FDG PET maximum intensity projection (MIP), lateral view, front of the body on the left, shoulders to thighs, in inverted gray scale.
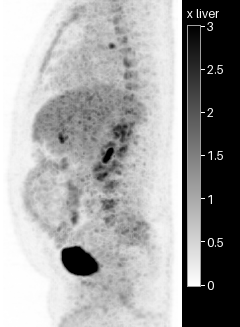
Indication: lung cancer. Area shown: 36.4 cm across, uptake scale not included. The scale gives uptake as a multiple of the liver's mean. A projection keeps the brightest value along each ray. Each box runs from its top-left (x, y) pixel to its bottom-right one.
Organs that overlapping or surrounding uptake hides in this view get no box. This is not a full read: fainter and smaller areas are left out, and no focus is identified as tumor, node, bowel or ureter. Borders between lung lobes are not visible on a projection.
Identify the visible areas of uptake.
Visible uptake, head to foot:
- Heart: (46, 49) to (112, 96); peak uptake 1.2 times the liver's mean
- Liver: (28, 81) to (148, 171); projected value about 1.3 x the liver's mean
- Urinary bladder: (60, 245) to (104, 279); peak above 3 times the liver's mean, the top of the scale
- Kidney region: (85, 115) to (137, 192); peak above 3 times the liver's mean, the top of the scale
There is a focus of increased uptake at the level of the chest (peak uptake 2.5 times the liver's mean), at (108, 44) to (116, 50).